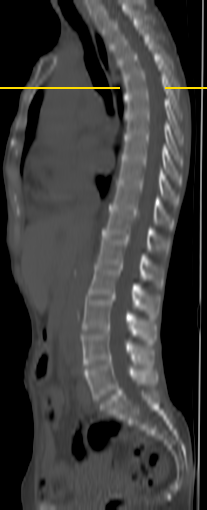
The yellow line on this side view shows where the following axial slice lies.
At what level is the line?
The slice is at T6.
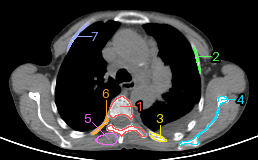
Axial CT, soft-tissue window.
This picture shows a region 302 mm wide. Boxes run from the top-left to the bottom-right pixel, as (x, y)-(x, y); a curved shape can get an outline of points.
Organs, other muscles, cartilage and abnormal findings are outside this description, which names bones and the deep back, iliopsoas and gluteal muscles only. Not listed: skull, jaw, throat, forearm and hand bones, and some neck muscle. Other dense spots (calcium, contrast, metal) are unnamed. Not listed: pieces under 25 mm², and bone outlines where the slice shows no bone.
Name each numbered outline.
1: T6 vertebra
2: left 2nd rib
3: left 6th rib
4: left scapula
5: right deep back muscles
6: right 7th rib
7: right 2nd rib
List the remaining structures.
Part of T5: (118, 137)-(122, 142)
Left 3rd rib: (198, 96)-(203, 110)
Left 4th rib: (188, 119)-(197, 130)
Left 5th rib: (174, 133)-(184, 139)
Right 3rd rib: (51, 81)-(55, 94)
Right 4th rib: (52, 103)-(56, 112)
Right 5th rib: (58, 119)-(66, 127)
Right 6th rib: (71, 131)-(84, 136)
Sternum: (116, 12)-(147, 23)
Right scapula: outline (31, 92) (38, 93) (39, 95) (39, 111) (42, 119) (67, 141) (69, 143) (68, 145) (63, 146) (58, 134) (41, 120) (38, 114) (37, 103) (29, 95)
Left deep back muscles: (125, 133)-(143, 143)